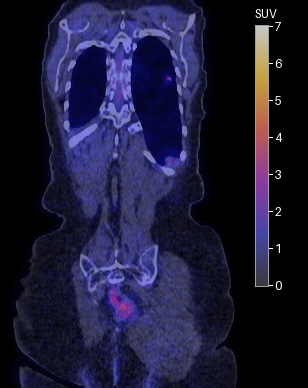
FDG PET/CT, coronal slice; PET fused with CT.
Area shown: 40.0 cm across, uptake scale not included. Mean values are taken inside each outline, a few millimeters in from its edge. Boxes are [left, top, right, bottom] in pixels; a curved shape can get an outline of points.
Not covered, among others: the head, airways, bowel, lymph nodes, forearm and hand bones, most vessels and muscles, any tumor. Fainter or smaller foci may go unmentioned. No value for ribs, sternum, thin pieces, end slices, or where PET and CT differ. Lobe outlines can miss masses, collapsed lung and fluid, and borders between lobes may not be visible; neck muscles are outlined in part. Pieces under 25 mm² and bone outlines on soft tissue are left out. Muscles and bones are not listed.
The plane lies in the back part of the trunk.
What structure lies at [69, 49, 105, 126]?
Right lower lobe, SUVmean about 0.7.
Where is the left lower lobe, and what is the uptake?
At [130, 51, 179, 160]; SUVmean about 0.7.
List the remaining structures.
Right upper lobe: [84, 47, 96, 53]
Left upper lobe: [137, 37, 174, 72]; SUVmean about 0.7